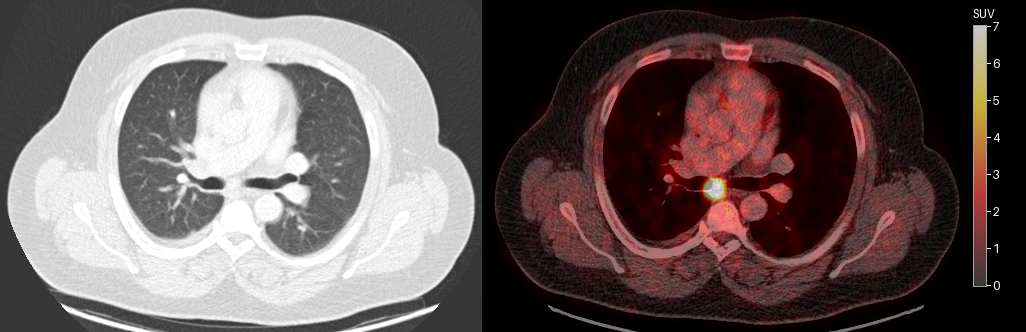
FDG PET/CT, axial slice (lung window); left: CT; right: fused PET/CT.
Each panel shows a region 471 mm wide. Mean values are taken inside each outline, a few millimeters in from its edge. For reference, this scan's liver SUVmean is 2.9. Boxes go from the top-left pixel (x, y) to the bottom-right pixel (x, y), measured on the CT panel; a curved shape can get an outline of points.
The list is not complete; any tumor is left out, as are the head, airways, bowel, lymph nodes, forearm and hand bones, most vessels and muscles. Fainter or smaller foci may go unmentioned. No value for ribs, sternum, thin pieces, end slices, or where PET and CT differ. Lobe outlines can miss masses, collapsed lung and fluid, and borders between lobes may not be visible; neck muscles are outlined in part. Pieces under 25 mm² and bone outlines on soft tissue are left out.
Thoracic level.
The left lower lobe is at (266, 194) to (347, 256), SUVmean about 0.7, well below the liver. Right lower lobe at (206, 194) to (222, 224). Right middle lobe at (154, 60) to (225, 108). The left upper lobe is at (266, 63) to (370, 219), SUVmean about 0.4, well below the liver. Right upper lobe (118, 68) to (214, 242): SUVmean about 0.6, well below the liver. Right atrium, (198, 95) to (217, 125), SUVmean about 1.8, below the liver. The right ventricle is at (217, 71) to (281, 113), SUVmean about 1.6, below the liver. Aorta, (214, 111) to (245, 139) and (254, 194) to (281, 221), SUVmean about 1.7, below the liver. Pulmonary artery, (200, 108) to (274, 174) and (286, 185) to (305, 200), SUVmean about 1.9, below the liver. Left deep back muscles, (238, 251) to (277, 282), SUVmean about 1.0. The right deep back muscles are at (192, 249) to (228, 276), SUVmean about 0.7. Left scapula at outline (402, 211) (408, 213) (406, 221) (393, 232) (382, 249) (373, 257) (358, 264) (349, 276) (345, 276) (356, 262) (369, 257) (382, 246) (388, 237) (393, 220). Right scapula: outline (79, 202) (86, 206) (90, 222) (99, 238) (108, 247) (124, 255) (136, 271) (131, 271) (121, 256) (107, 249) (96, 238) (89, 225) (74, 210) (74, 205). The sternum is at (236, 44) to (265, 60). Vertebrae (parts of two levels): (220, 202) to (255, 235) and (220, 239) to (229, 244) and (239, 240) to (251, 245) and (218, 242) to (252, 259). Right ribs: (151, 51) to (182, 68) and (115, 88) to (130, 124) and outline (114, 180) (134, 224) (154, 245) (177, 250) (192, 247) (212, 233) (215, 223) (220, 229) (219, 236) (191, 255) (164, 257) (145, 250) (121, 221) (112, 196) (111, 183). The left ribs are at (318, 61) to (353, 88) and (366, 114) to (378, 156) and outline (256, 228) (261, 240) (271, 250) (291, 260) (324, 255) (338, 245) (351, 229) (354, 230) (336, 253) (323, 261) (304, 265) (288, 263) (267, 251) (253, 238).
Focal uptake in the chest, near the midline, next to the right lower lobe and the pulmonary artery, at (217, 178) to (239, 200): peak over SUV 7, where the scale ends.